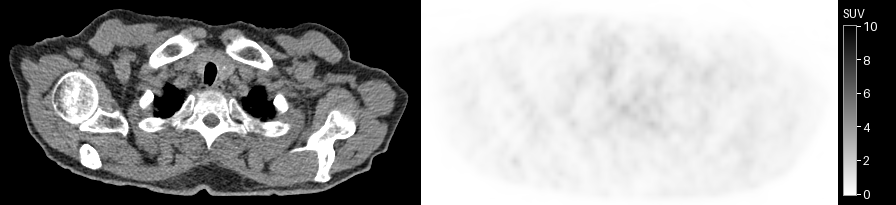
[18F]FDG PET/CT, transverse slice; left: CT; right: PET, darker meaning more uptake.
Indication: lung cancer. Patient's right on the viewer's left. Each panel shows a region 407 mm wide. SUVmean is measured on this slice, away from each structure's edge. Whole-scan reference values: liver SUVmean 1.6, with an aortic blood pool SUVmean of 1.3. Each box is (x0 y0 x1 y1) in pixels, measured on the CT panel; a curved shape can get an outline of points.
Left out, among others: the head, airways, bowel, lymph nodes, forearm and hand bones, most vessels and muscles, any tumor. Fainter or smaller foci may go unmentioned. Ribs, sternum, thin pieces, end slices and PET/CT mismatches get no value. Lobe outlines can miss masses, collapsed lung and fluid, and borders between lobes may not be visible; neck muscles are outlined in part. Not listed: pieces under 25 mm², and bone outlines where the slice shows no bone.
Lower neck and top of the chest.
The left upper lobe is at (244 88 272 115). The right upper lobe is at (155 85 181 117). Left thyroid lobe, (211 52 234 79), SUVmean 0.7, below the liver. The right thyroid lobe is at (195 52 210 74). Left deep back muscles (215 135 243 163): SUVmean 0.6. Right deep back muscles (175 131 203 160): SUVmean 0.7. The left clavicle is at (227 36 272 70), SUVmean 1.1. Right clavicle, (149 34 196 68), SUVmean 0.9. Right humerus, (52 72 98 125), SUVmean 0.4. Left scapula outline 334,110 351,115 355,129 348,137 334,141 329,177 320,181 315,179 319,166 315,153 294,151 293,148 298,141 302,145 306,142: SUVmean 0.8. Right scapula, (77 107 127 133) and (79 144 100 168), SUVmean 0.7. The vertebra is at outline 222,99 230,120 240,124 246,134 225,130 208,146 207,139 197,129 176,129 193,115 199,102 220,102, SUVmean 1.4. Right ribs: (141 91 152 107) and (177 97 192 114) and (139 118 167 130). The left ribs are at (273 96 287 112) and outline 232,101 250,119 286,124 287,129 283,134 265,135 264,128 258,124 247,127 243,118 231,110.